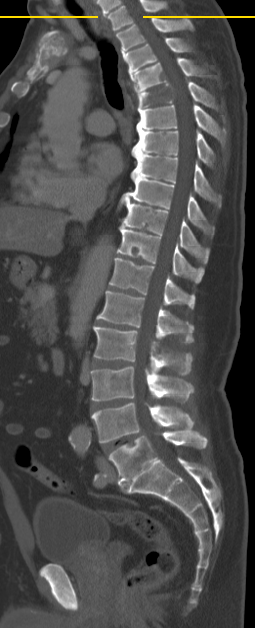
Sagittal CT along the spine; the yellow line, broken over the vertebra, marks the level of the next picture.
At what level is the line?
Level: T1.
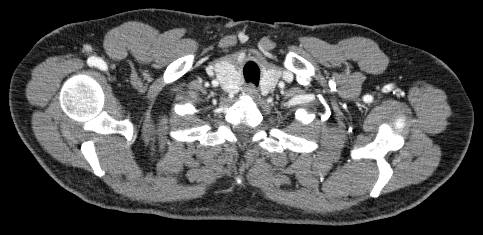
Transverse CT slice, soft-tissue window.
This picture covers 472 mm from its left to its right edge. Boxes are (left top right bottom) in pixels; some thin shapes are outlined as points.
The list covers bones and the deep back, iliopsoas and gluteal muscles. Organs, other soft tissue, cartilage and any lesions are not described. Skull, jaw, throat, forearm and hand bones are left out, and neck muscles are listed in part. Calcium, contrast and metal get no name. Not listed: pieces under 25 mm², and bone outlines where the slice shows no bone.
The T1 vertebra is at (225 101 263 126) and (224 135 232 141). Part of T2: (201 127 232 146) and (262 139 282 152) and (254 131 266 138). The left 1st rib is at (294 109 314 123). The left 2nd rib is at (269 129 316 152). Right 1st rib: (175 104 199 115). The right 2nd rib is at (172 126 210 141). Left clavicle at (284 53 315 81). The right clavicle is at (162 56 192 84). The left humerus is at (385 114 408 135). Right humerus at (60 74 104 123). The left scapula is at outline 383,125 402,134 404,140 401,147 385,155 392,174 379,193 373,196 371,192 379,177 378,165 373,159 352,157 351,151 370,143. The right scapula is at (81 110 133 139) and (81 141 103 175). Left deep back muscles: (246 148 280 182). Right deep back muscles: (199 143 235 175).